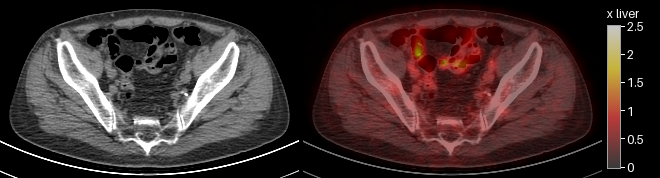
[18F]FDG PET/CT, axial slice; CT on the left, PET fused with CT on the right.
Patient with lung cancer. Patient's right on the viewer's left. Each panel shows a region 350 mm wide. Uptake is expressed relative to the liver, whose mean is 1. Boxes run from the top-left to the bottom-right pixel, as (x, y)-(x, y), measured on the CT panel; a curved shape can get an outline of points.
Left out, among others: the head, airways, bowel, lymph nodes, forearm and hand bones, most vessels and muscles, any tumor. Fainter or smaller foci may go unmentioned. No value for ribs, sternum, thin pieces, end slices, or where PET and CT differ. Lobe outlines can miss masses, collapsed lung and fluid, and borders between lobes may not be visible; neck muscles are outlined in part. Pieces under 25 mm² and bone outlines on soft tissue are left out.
The slice passes through the pelvis.
Structures:
Left iliac artery: (185, 60)-(190, 70)
Right iliac artery: (105, 61)-(110, 69)
Left iliac vein: (180, 69)-(189, 82)
Right iliac vein: (107, 68)-(115, 78)
Left paraspinal muscles: (156, 145)-(170, 154)
Right paraspinal muscles: (121, 142)-(141, 153)
Left gluteus maximus: (180, 114)-(256, 151); about 0.3 x liver
Right gluteus maximus: (36, 109)-(115, 151); about 0.3 x liver
Left gluteus medius: outline (256, 57) (264, 62) (268, 73) (269, 95) (266, 104) (257, 110) (230, 111) (206, 117) (218, 103) (249, 84); about 0.3 x liver
Right gluteus medius: outline (36, 55) (41, 57) (41, 72) (45, 81) (62, 97) (86, 112) (87, 117) (64, 109) (42, 107) (32, 102) (28, 93) (28, 71) (30, 62); about 0.3 x liver
Left gluteus minimus: outline (245, 49) (250, 49) (255, 54) (247, 79) (226, 97) (216, 99) (216, 94) (237, 74) (241, 54); about 0.3 x liver
Right gluteus minimus: outline (49, 46) (53, 50) (57, 70) (79, 95) (80, 102) (64, 94) (47, 76) (43, 57); about 0.3 x liver
Left iliopsoas muscle: (192, 33)-(234, 73); about 0.3 x liver
Right iliopsoas muscle: outline (64, 35) (100, 55) (101, 69) (97, 75) (92, 75) (79, 61); about 0.4 x liver
Left iliac bone: outline (231, 43) (238, 48) (236, 66) (231, 78) (188, 126) (182, 129) (180, 113) (198, 79) (221, 58); about 0.4 x liver
Right iliac bone: outline (57, 39) (70, 45) (77, 60) (96, 80) (110, 109) (110, 129) (102, 125) (79, 92) (64, 79) (58, 63); about 0.5 x liver
Sacrum: (109, 104)-(181, 153); about 0.4 x liver